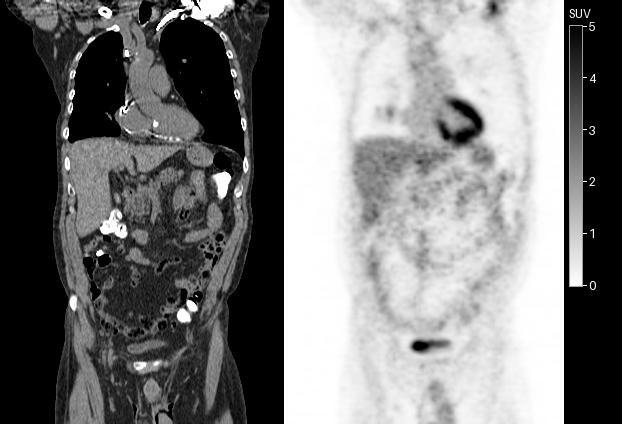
18F-FDG PET/CT, coronal reformat; CT on the left, PET in inverted gray scale on the right.
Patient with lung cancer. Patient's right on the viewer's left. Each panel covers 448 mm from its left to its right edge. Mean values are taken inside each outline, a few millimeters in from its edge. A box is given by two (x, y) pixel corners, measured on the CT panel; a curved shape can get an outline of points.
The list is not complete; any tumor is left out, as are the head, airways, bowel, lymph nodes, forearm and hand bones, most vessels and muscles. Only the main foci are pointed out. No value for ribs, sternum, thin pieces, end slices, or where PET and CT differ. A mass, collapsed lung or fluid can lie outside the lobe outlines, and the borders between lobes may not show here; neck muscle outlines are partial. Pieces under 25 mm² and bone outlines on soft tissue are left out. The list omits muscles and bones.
The plane lies in the middle of the trunk.
[{"structure": "bladder", "location": "(128, 340)-(163, 352)", "uptake": "peak above the display maximum of SUV 5"}, {"structure": "liver", "location": "(70, 137)-(179, 235)", "uptake": "mean SUV 2.3"}, {"structure": "lower lobe of the left lung", "location": "(202, 114)-(243, 157)", "uptake": "mean SUV 0.3, well below the liver"}, {"structure": "lower lobe of the right lung", "location": "(72, 128)-(119, 140)"}, {"structure": "middle lobe of the right lung", "location": "(69, 94)-(121, 142)", "uptake": "mean SUV 0.4, well below the liver"}, {"structure": "upper lobe of the left lung", "location": "(160, 19)-(237, 127)", "uptake": "mean SUV 0.4, well below the liver"}, {"structure": "upper lobe of the right lung", "location": "(73, 32)-(124, 100)", "uptake": "mean SUV 0.4, well below the liver"}, {"structure": "pancreas", "location": "outline (167, 167) (172, 167) (175, 171) (182, 171) (182, 173) (176, 181) (161, 185) (158, 190) (154, 191) (149, 201) (149, 209) (147, 213) (141, 216) (140, 220) (131, 217) (130, 212) (125, 209) (125, 204) (134, 200) (136, 188) (147, 189) (149, 182) (154, 182) (158, 174)", "uptake": "mean SUV 1.5, below the liver"}, {"structure": "stomach with its contents", "location": "(185, 144)-(213, 166)", "uptake": "mean SUV 2.3, similar to the liver"}, {"structure": "left lobe of the thyroid", "location": "(150, 9)-(157, 22)"}, {"structure": "right lobe of the thyroid", "location": "(131, 0)-(138, 18)"}, {"structure": "heart muscle", "location": "outline (165, 103) (179, 103) (180, 105) (184, 105) (185, 107) (187, 107) (188, 109) (190, 109) (190, 110) (192, 111) (193, 113) (196, 114) (196, 115) (198, 116) (200, 120) (200, 123) (201, 124) (201, 128) (200, 129) (200, 132) (199, 132) (198, 134) (197, 134) (196, 136) (194, 137) (194, 138) (192, 138) (191, 140) (188, 140) (187, 142) (167, 142) (166, 140) (161, 140) (160, 138) (157, 138) (157, 137) (155, 136) (154, 134) (153, 134) (153, 129) (152, 128) (152, 120) (152, 123) (154, 124) (155, 126) (156, 126) (156, 128) (158, 129) (160, 133) (162, 133) (162, 134) (163, 135) (165, 135) (166, 137) (172, 137) (173, 139) (180, 139) (181, 137) (185, 137) (186, 135) (189, 135) (190, 133) (191, 133) (192, 131) (194, 130) (194, 124) (190, 116) (188, 115) (187, 113) (185, 113) (184, 112) (180, 112) (179, 110) (171, 110) (170, 108) (166, 108) (165, 106) (163, 106) (163, 105) (164, 105)", "uptake": "mean SUV 4.7, well above the liver"}, {"structure": "right atrium", "location": "(116, 98)-(150, 138)", "uptake": "mean SUV 1.5, below the liver"}, {"structure": "left ventricle", "location": "(151, 105)-(193, 138)", "uptake": "mean SUV 2.8, above the liver"}, {"structure": "aorta", "location": "(129, 49)-(159, 113)", "uptake": "mean SUV 1.6, below the liver"}, {"structure": "right femoral vein", "location": "(108, 353)-(110, 363)"}, {"structure": "portal or splenic vein", "location": "(139, 184)-(147, 188) and (118, 165)-(122, 170)"}, {"structure": "pulmonary artery", "location": "(148, 66)-(170, 95)", "uptake": "mean SUV 1.6, below the liver"}]
Increased uptake in or close to the bladder lies at (128, 341)-(146, 350); peak above the display maximum of SUV 5.
Focal uptake in the lower neck or upper chest, left of the midline, at (205, 2)-(212, 12): SUV up to 4.8 here.